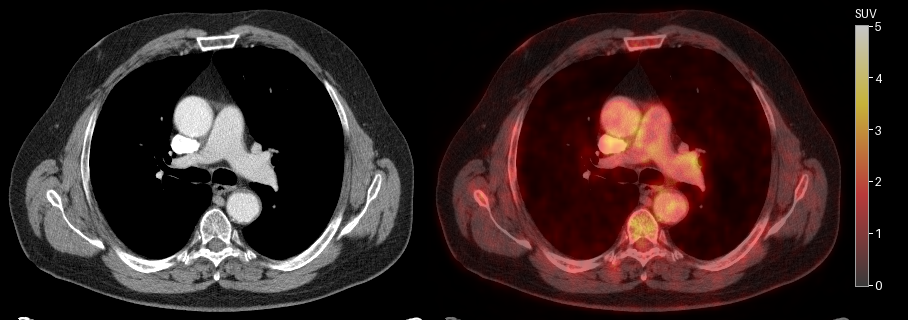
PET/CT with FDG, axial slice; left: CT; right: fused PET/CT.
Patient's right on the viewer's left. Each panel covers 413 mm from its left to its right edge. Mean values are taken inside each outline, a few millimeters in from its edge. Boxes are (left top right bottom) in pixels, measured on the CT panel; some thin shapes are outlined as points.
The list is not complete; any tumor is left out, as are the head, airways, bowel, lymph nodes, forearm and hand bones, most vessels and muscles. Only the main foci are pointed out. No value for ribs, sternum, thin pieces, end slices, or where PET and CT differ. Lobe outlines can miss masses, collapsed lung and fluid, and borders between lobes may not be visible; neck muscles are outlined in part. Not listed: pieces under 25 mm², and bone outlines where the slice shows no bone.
Chest.
The left lower lobe is at (243 184 335 258), SUVmean 0.6. The right lower lobe is at (106 185 210 257), SUVmean 0.7. Left upper lobe, (214 47 342 203), SUVmean 0.5. The right upper lobe is at (89 53 210 215), SUVmean 0.5. The aorta is at (174 98 212 137) and (226 191 259 223), SUVmean 2.2. The pulmonary artery is at outline 225,105 235,105 241,111 239,138 242,146 275,171 275,183 249,180 225,158 188,166 177,163 205,146 214,119, SUVmean 2.0. The left deep back muscles are at (222 259 258 280), SUVmean 0.8. Right deep back muscles (174 259 212 281): SUVmean 0.9. Left scapula: outline 377,175 380,176 380,186 376,195 355,225 341,234 343,229 363,210 368,190. The right scapula is at outline 49,190 54,191 60,198 62,210 67,220 85,236 99,240 103,248 90,242 69,225 61,210 48,199 47,192. Sternum: (197 34 239 50). The vertebrae (parts of two levels) are at outline 214,208 222,211 230,224 228,243 245,253 247,261 226,255 216,264 200,255 186,264 186,258 193,250 207,248 216,253 228,246 219,237 202,243 200,222 206,211 and (214 272 219 280), SUVmean 2.7. The right ribs are at (82 115 95 201) and outline 185,249 183,260 176,261 173,257 170,259 170,266 148,272 132,267 117,252 118,250 143,261 161,261 176,256. The left ribs are at (325 82 347 130) and outline 339,216 332,237 312,260 288,271 269,266 301,255 and (234 233 240 243) and (246 250 255 258).